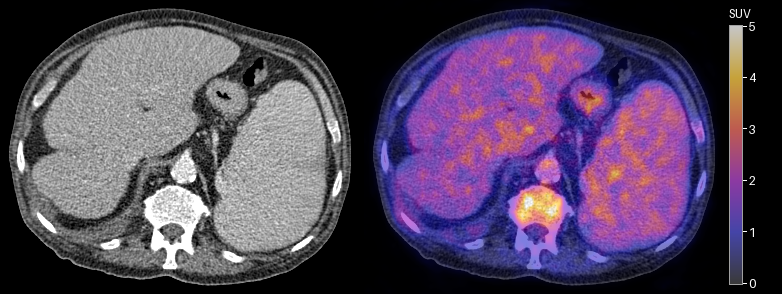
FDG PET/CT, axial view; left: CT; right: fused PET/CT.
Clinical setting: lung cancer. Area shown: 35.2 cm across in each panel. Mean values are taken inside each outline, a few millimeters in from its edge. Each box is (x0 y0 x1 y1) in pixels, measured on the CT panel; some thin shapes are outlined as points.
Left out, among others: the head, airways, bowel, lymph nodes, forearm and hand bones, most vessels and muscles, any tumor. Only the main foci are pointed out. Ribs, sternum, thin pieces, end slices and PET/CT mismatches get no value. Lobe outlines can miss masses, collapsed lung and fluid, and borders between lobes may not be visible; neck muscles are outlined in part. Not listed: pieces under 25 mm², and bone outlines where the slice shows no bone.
Abdomen.
On this slice:
- Liver: (31 27 240 218); SUVmean 2.0
- Spleen: (215 81 326 250); SUVmean 2.2, similar to the liver
- Stomach: (205 78 247 118); SUVmean 2.4, above the liver
- Aorta: (172 158 195 183); SUVmean 2.3, above the liver
- Inferior vena cava: (122 150 146 170); SUVmean 1.8, similar to the liver
- Left deep back muscles: (179 245 229 274); SUVmean 0.8
- Right deep back muscles: (111 241 163 266); SUVmean 0.7
- Vertebrae (parts of two levels): (145 185 204 254) and outline 158,239 170,245 184,242 186,249 178,247 174,251 174,261 177,266 164,267 168,254 167,248 164,246 156,247; SUVmean 3.8
- Right ribs: (18 141 23 169) and (38 211 55 232) and (101 239 119 247)
- Left ribs: (330 125 340 140) and (333 170 341 195) and (293 236 312 250) and (225 251 243 261)